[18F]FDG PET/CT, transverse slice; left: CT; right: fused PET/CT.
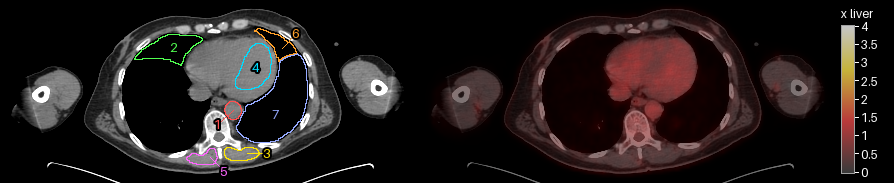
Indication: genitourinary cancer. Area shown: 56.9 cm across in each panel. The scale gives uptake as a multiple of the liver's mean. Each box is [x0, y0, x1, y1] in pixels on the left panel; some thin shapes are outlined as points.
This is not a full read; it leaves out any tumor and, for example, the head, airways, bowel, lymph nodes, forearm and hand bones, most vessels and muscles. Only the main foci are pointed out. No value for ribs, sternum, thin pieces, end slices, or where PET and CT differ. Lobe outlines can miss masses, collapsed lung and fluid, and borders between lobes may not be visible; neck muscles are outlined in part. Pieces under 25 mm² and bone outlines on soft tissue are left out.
The slice passes through the chest.
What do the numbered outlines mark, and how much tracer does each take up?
1: aorta, mean uptake 0.9 times the liver's
2: right middle lobe, mean uptake 0.1 times the liver's
3: left deep back muscles, mean uptake 0.3 times the liver's
4: left ventricle, mean uptake 0.9 times the liver's
5: right deep back muscles, mean uptake 0.3 times the liver's
6: left upper lobe, mean uptake 0.1 times the liver's
7: left lower lobe, mean uptake 0.2 times the liver's
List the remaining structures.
Right lower lobe: [123, 59, 208, 152]; mean uptake 0.2 times the liver's
Myocardium: outline 255,38 264,39 273,47 276,56 276,74 272,85 261,95 241,99 228,94 224,79 241,48; mean uptake 0.7 times the liver's
Right atrium: [186, 61, 215, 85]; mean uptake 0.9 times the liver's
Right ventricle: [193, 36, 251, 83]; mean uptake 0.8 times the liver's
Inferior vena cava: [189, 87, 210, 101]; mean uptake 0.8 times the liver's
Left humerus: [371, 80, 387, 95]; mean uptake 0.1 times the liver's
Right humerus: [32, 86, 49, 102]; mean uptake 0.1 times the liver's
Sternum: [209, 29, 218, 31]
Vertebrae (parts of two levels): [198, 111, 239, 153] and [218, 148, 220, 157]; mean uptake 0.7 times the liver's
Right ribs: [137, 39, 149, 49] and [118, 68, 124, 84] and [119, 102, 124, 118] and [129, 133, 144, 148] and [169, 150, 185, 157]
Left ribs: [278, 31, 292, 40] and [303, 53, 310, 65] and [309, 84, 313, 97] and [300, 113, 308, 129] and [259, 143, 280, 147]